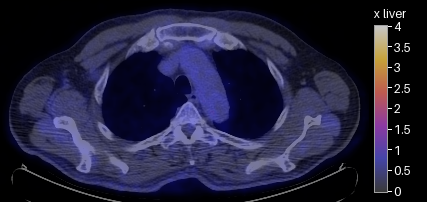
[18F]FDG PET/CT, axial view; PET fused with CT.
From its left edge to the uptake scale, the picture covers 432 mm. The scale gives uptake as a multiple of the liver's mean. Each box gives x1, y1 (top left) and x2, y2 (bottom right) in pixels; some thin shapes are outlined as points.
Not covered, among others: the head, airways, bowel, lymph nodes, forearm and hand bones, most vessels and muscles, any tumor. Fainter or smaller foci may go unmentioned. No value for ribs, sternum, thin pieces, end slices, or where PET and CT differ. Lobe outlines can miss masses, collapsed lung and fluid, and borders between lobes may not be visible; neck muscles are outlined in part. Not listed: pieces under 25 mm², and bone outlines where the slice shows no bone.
Chest.
Left upper lobe, x1=214 y1=51 x2=280 y2=137, mean uptake 0.2 times the liver's. Right upper lobe x1=103 y1=52 x2=186 y2=139: mean uptake 0.2 times the liver's. Aorta x1=182 y1=51 x2=228 y2=120: mean uptake 0.7 times the liver's. Left deep back muscles, x1=194 y1=142 x2=223 y2=163, mean uptake 0.4 times the liver's. Right deep back muscles x1=155 y1=143 x2=185 y2=165: mean uptake 0.4 times the liver's. Right clavicle at x1=163 y1=42 x2=171 y2=46. The left scapula is at outline 306,116 320,116 320,121 311,125 292,149 289,158 294,164 293,168 284,170 275,162 270,162 248,172 246,170 252,161 279,155 301,134. The right scapula is at outline 61,115 71,117 85,140 124,162 127,170 124,172 116,164 108,162 108,159 104,159 107,155 95,152 91,155 89,169 79,170 77,166 80,154 71,134 64,128 56,127 53,122 56,116, mean uptake 0.4 times the liver's. The sternum is at x1=160 y1=23 x2=213 y2=41. Vertebrae (parts of two levels) x1=175 y1=102 x2=201 y2=124 and x1=161 y1=127 x2=216 y2=147 and x1=183 y1=141 x2=193 y2=143: mean uptake 0.7 times the liver's. Right ribs: x1=131 y1=38 x2=149 y2=52 and x1=95 y1=69 x2=107 y2=102 and outline 173,121 174,126 157,143 134,151 131,150 134,145 163,133 170,127 and x1=99 y1=123 x2=112 y2=139. Left ribs: x1=223 y1=36 x2=246 y2=52 and x1=268 y1=61 x2=282 y2=85 and x1=274 y1=108 x2=287 y2=129 and outline 203,122 212,130 250,143 258,143 261,146 243,148 223,141 206,129.